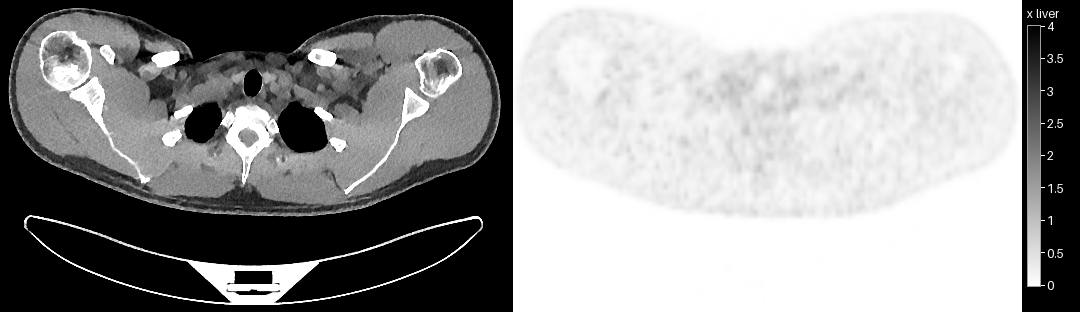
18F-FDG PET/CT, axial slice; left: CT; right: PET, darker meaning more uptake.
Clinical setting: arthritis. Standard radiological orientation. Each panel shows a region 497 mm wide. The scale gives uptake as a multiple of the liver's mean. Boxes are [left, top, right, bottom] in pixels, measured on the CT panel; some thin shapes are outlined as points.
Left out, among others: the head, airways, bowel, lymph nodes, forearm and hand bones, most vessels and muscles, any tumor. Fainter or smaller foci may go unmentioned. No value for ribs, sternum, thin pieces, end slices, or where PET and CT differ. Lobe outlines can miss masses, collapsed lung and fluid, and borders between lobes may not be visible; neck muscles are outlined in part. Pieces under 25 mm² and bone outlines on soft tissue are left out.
The slice passes through the thoracic inlet.
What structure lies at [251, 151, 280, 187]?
Left paraspinal muscles, about 0.3 x liver.
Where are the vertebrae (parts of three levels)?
At [236, 106, 268, 120] and [230, 118, 266, 138] and outline 229,138 234,138 241,148 246,150 251,150 258,142 268,142 268,146 251,159 245,180 242,177 241,156 227,143 and [272, 155, 283, 164].
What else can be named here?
Left lobe of the thyroid: [262, 70, 275, 81]
Upper lobe of the right lung: [181, 102, 223, 143]; about 0.3 x liver
Upper lobe of the left lung: [278, 99, 329, 154]; about 0.2 x liver
Left clavicle: [305, 49, 334, 65]; about 0.2 x liver
Right lobe of the thyroid: [232, 66, 251, 81]
Left ribs: [315, 107, 331, 119] and [267, 119, 277, 131] and [332, 137, 345, 150]
Right humerus: [40, 30, 91, 91]; about 0.1 x liver
Left humerus: [416, 49, 461, 95]; about 0.2 x liver
Right ribs: [174, 105, 192, 116] and [223, 112, 233, 124] and [161, 131, 181, 146]
Right scapula: outline 90,76 97,78 103,90 101,115 112,145 136,165 146,181 140,179 137,169 129,161 113,150 84,105 69,96 72,89 and [101, 46, 111, 58]; about 0.4 x liver
Right clavicle: [155, 50, 182, 65]; about 0.2 x liver
Left scapula: outline 407,89 415,90 426,99 426,112 404,125 397,144 378,169 351,192 345,192 369,175 395,143; about 0.4 x liver
Right paraspinal muscles: [208, 147, 240, 183]; about 0.4 x liver